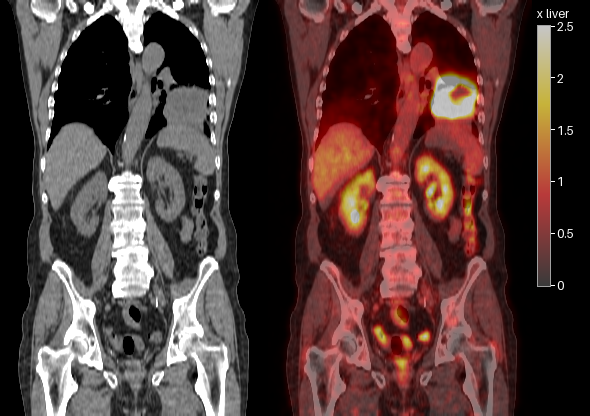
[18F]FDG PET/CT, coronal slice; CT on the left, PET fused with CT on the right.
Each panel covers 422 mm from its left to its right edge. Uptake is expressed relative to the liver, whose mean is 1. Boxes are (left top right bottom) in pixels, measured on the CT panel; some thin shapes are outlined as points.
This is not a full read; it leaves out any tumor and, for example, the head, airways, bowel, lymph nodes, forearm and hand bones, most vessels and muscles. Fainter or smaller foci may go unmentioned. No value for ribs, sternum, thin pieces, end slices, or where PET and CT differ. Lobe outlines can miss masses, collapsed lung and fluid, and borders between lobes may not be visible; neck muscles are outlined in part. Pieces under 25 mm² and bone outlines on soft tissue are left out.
The plane lies in the middle of the trunk.
The left kidney is at (147 156 184 221), about 1.6 x liver. Right kidney, (70 172 106 237), about 1.5 x liver. The liver is at (45 122 105 209), here 1.1 times the whole liver's mean. Lower lobe of the left lung at outline 161,91 163,91 163,96 160,100 160,112 163,118 166,119 166,124 156,133 153,133 152,137 146,137 148,125 159,105 and (205 131 209 133) and (160 84 162 87). The lower lobe of the right lung is at (48 66 130 152), about 0.5 x liver. The upper lobe of the left lung is at (144 13 207 74), about 0.3 x liver. Upper lobe of the right lung (59 16 128 90): about 0.3 x liver. Spleen, (157 125 214 174), about 0.7 x liver. The aorta is at outline 147,44 160,44 163,50 163,62 160,63 156,71 149,75 149,90 152,97 149,124 142,140 138,144 135,155 132,156 132,159 123,159 122,144 124,134 133,112 133,106 136,105 136,100 142,93 143,84 146,80 142,56, about 0.7 x liver. The left iliac vein is at (153 285 165 306). Portal or splenic vein: (177 153 182 155). The pulmonary artery is at (161 72 171 83). Left gluteus medius (205 272 231 340): about 0.4 x liver. Right gluteus medius (34 272 60 349): about 0.4 x liver. Left gluteus minimus, outline 200,291 203,291 204,294 204,315 215,335 215,343 209,340 205,332 202,331 195,312, about 0.3 x liver. Right gluteus minimus outline 62,291 66,291 69,294 69,299 72,303 72,321 69,327 66,328 64,337 54,343 53,346 47,346 48,341 51,341 56,334 62,318: about 0.5 x liver. Left psoas muscle (145 206 171 274): about 0.4 x liver. The left iliopsoas muscle is at (172 275 198 299), about 0.4 x liver. The right iliopsoas muscle is at outline 106,206 108,206 110,219 108,225 110,235 108,271 104,281 94,291 90,299 84,299 76,290 76,282 83,282 89,288 90,285 94,284 92,263 98,238 100,237 100,228, about 0.4 x liver. Left iliac bone and acetabulum outline 207,256 212,256 218,268 214,268 207,281 204,282 195,303 195,318 198,324 201,325 203,334 201,337 188,337 187,340 183,340 181,346 185,353 185,359 180,359 179,362 170,362 167,365 167,350 169,349 169,341 174,324 173,303 175,300 179,300 180,297 185,297 186,294 191,293 198,281 201,263 207,259: about 0.5 x liver. The left ischiopubic ramus and ischium are at (152 372 163 384). Right iliac bone and acetabulum outline 56,260 60,260 69,269 71,281 77,293 84,300 90,300 93,303 94,315 92,316 92,324 99,347 102,368 95,368 94,365 88,365 87,362 83,362 82,357 86,352 86,347 80,340 66,343 65,335 73,321 73,303 62,278 52,268: about 0.5 x liver. The right ischiopubic ramus and ischium are at (103 372 116 387). The sacrum is at (113 288 142 296). The left clavicle is at (173 0 182 8). Right clavicle: (84 3 93 12). Left femur, (179 332 227 415), about 0.3 x liver. The right femur is at (37 338 86 415), about 0.3 x liver. Left humerus (208 0 235 12): about 0.2 x liver. Right humerus (32 0 60 21): about 0.2 x liver. The left scapula is at (191 0 197 2) and (213 13 217 15). Right scapula at (67 0 75 12). Vertebrae (parts of 10 levels), (106 0 154 15) and (123 16 142 30) and (127 31 141 49) and (131 47 135 49) and (117 172 140 180) and (113 185 142 202) and (111 206 144 224) and (113 225 143 246) and (112 247 147 268) and (114 266 152 287), about 0.8 x liver. The right ribs are at outline 103,3 108,3 111,8 109,8 108,12 105,12 104,15 100,15 96,21 92,21 91,24 87,24 89,13 99,13 and (116 16 121 21) and (72 31 79 40) and (61 50 66 58) and (55 69 59 74) and (52 84 57 90) and (48 97 53 105) and (49 109 53 118) and (45 128 49 140) and (41 156 44 171) and (43 194 46 202). Left ribs: (155 0 177 18) and (144 16 146 21) and (190 28 196 37) and (201 44 206 52) and (206 59 211 68) and (209 75 214 83) and (209 94 215 105) and (210 113 215 124) and (210 131 215 143) and (216 156 219 168) and (215 191 218 199).
On PET there is increased uptake at (154 166 160 171), (159 185 165 196) and (168 197 176 209), in or next to the left kidney (brightest of these: peak above the display maximum of 2.5 x liver). On PET there is increased uptake at (78 194 91 224), in or next to the right kidney (peak above the display maximum of 2.5 x liver).
An area of increased uptake lies in the chest, left of the midline, next to the lower lobe of the left lung, covering (162 72 209 118); peak above the display maximum of 2.5 x liver.
There is also increased uptake at (154 335 159 337) (peak above the display maximum of 2.5 x liver), outside the named organs. Uptake is also increased at (109 328 114 337) (up to 2.1 x liver).